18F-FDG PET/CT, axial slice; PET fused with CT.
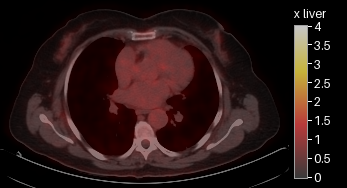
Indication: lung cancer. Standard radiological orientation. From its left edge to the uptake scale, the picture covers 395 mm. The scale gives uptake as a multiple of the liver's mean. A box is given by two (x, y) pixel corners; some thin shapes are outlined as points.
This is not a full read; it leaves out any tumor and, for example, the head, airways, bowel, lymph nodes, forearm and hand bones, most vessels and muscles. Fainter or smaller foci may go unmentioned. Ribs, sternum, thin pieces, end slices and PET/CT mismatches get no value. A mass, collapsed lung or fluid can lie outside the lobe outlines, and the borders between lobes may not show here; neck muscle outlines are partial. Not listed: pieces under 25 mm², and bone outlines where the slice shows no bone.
Chest.
Anatomy and uptake:
- Left lower lobe: (158, 114)-(208, 150) and (167, 112)-(174, 122); mean uptake 0.3 times the liver's
- Right lower lobe: (71, 109)-(136, 155); mean uptake 0.3 times the liver's
- Right middle lobe: (68, 37)-(123, 110); mean uptake 0.3 times the liver's
- Left upper lobe: (167, 46)-(218, 124); mean uptake 0.3 times the liver's
- Right upper lobe: (71, 110)-(78, 112)
- Myocardium: (159, 53)-(191, 86)
- Left atrium: (129, 82)-(166, 105); mean uptake 0.7 times the liver's
- Right atrium: (115, 51)-(134, 82); mean uptake 0.7 times the liver's
- Right ventricle: (134, 41)-(177, 65); mean uptake 0.7 times the liver's
- Aorta: (148, 109)-(167, 129) and (133, 62)-(154, 79); mean uptake 0.7 times the liver's
- Pulmonary artery: (177, 115)-(181, 120)
- Left deep back muscles: (149, 152)-(168, 163)
- Right deep back muscles: (124, 153)-(142, 164)
- Left scapula: (207, 119)-(241, 148)
- Right scapula: (40, 114)-(72, 142)
- Sternum: (132, 31)-(154, 39)
- Vertebrae (parts of two levels): (135, 123)-(155, 150) and (140, 151)-(150, 158)
- Right ribs: (64, 59)-(74, 98) and (68, 119)-(80, 140) and (121, 141)-(135, 157) and (88, 148)-(106, 159)
- Left ribs: (214, 68)-(221, 95) and (213, 111)-(221, 125) and (195, 133)-(209, 149) and (155, 139)-(177, 155)